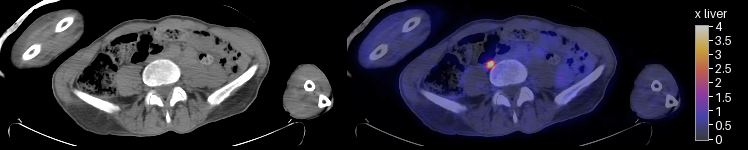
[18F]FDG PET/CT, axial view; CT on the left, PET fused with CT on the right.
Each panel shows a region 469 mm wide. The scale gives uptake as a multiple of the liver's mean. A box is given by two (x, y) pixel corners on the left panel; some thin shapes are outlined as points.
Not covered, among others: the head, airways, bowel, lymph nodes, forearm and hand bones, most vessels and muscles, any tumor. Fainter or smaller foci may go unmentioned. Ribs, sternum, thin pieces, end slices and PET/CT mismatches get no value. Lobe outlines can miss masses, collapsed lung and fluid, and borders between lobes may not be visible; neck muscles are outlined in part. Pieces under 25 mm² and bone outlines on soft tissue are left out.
Level of the iliac crests.
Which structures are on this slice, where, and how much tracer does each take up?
Structures:
- Left deep back muscles: (173, 100)-(208, 130); mean uptake 0.4 times the liver's
- Right deep back muscles: (119, 104)-(163, 133); mean uptake 0.4 times the liver's
- Left psoas: (178, 51)-(205, 85); mean uptake 0.3 times the liver's
- Right psoas: (115, 66)-(140, 95); mean uptake 0.3 times the liver's
- Left ilium: outline (253, 66) (256, 67) (253, 74) (221, 101) (213, 104) (208, 100) (212, 94) (230, 84); mean uptake 0.7 times the liver's
- Right ilium: outline (79, 93) (107, 102) (118, 108) (113, 109) (111, 112) (105, 111) (82, 99) (78, 95)
- Vertebrae (parts of two levels): (143, 60)-(179, 86) and (174, 87)-(186, 99) and (170, 92)-(183, 105) and (145, 94)-(150, 103) and (150, 96)-(162, 105) and (166, 114)-(169, 121); mean uptake 0.6 times the liver's
There is also increased uptake at (139, 60)-(147, 68) (peak above 4 times the liver's mean, the top of the scale).